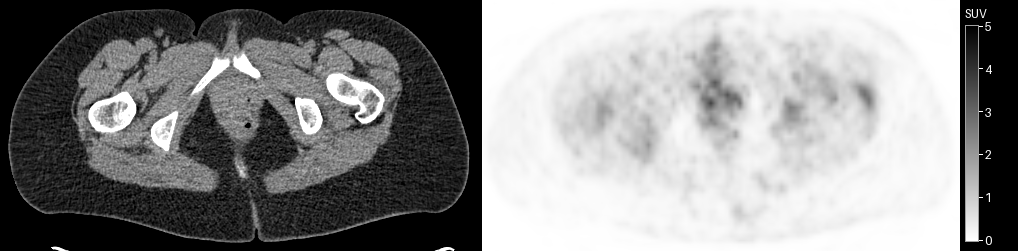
FDG PET/CT, axial slice; left: CT; right: PET, darker meaning more uptake.
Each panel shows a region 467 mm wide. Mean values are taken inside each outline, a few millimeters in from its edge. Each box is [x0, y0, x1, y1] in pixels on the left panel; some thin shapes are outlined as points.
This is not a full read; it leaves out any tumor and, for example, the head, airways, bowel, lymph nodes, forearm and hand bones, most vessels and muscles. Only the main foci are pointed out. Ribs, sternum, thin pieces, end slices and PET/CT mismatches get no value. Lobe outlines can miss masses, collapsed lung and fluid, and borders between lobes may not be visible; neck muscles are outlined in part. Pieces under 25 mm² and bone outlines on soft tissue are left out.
Pelvis.
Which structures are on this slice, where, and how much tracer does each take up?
Left gluteus maximus, [267, 122, 388, 192], mean SUV 0.6. Right gluteus maximus, [89, 139, 215, 190], mean SUV 0.5. Left iliopsoas muscle [321, 47, 352, 72]: mean SUV 0.7. Right iliopsoas muscle at [125, 79, 137, 92]. Left ischium [295, 97, 321, 133]: mean SUV 1.8. Left pubis at [233, 53, 260, 78]. The right ischium is at [152, 111, 177, 150], mean SUV 1.4. Right pubis at outline 216,57 228,59 228,66 213,76 198,92 192,93 199,80 209,72. Left femur [325, 72, 383, 122]: mean SUV 1.1. Right femur [88, 92, 135, 133]: mean SUV 1.3.